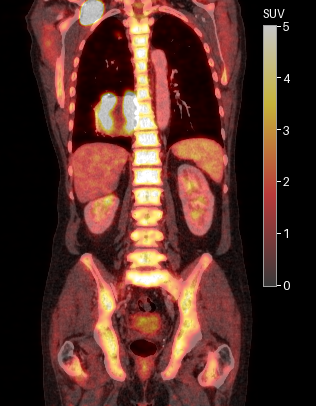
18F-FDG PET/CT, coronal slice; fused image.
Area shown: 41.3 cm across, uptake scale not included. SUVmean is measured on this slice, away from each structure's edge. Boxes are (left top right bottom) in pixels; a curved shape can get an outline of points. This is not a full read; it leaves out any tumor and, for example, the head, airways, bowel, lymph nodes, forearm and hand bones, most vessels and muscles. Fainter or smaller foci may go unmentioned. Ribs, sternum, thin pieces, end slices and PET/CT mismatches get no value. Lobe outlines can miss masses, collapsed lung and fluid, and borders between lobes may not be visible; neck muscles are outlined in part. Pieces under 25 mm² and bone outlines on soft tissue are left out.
The plane lies in the back part of the trunk.
Outlined structures:
- Left kidney: (177 164 214 234); mean SUV 1.9
- Right kidney: (84 196 118 233); mean SUV 2.2
- Liver: (73 143 126 202); mean SUV 1.9
- Lower lobe of the left lung: (167 64 222 148); mean SUV 0.4
- Lower lobe of the right lung: outline 129,72 132,74 132,87 128,85 105,86 96,94 90,106 92,130 99,136 129,137 128,150 123,146 108,141 84,142 73,150 76,91 89,91 96,87 111,84; mean SUV 0.4
- Upper lobe of the left lung: (152 15 209 73); mean SUV 0.4
- Upper lobe of the right lung: (76 17 131 90); mean SUV 0.5
- Spleen: (171 138 222 182); mean SUV 2.5
- Aorta: (151 49 169 129); mean SUV 1.5
- Right gluteus maximus: (52 317 59 334) and (69 392 75 404)
- Left gluteus medius: (201 263 237 341); mean SUV 0.8
- Right gluteus medius: (57 262 91 342); mean SUV 0.8
- Left gluteus minimus: outline 198,302 200,304 203,318 209,331 214,337 212,340 209,340 206,337 202,329 201,320 198,316
- Right gluteus minimus: (92 305 96 314) and (83 325 91 337)
- Left psoas muscle: (163 182 176 246); mean SUV 0.8
- Left iliacus muscle: (184 267 189 273)
- Right psoas muscle: (119 186 130 233); mean SUV 0.7
- Right iliacus muscle: (98 263 110 279)
- Left iliac bone, acetabulum and ischium: outline 205,252 211,255 211,260 201,272 195,289 195,318 200,328 200,338 183,355 174,376 163,379 161,372 170,361 172,344 181,320 178,306 179,288 181,288 180,285 198,262 201,254; mean SUV 3.0
- Right iliac bone, acetabulum and ischium: outline 85,252 90,254 101,277 110,287 110,282 112,286 114,308 110,315 110,324 118,345 118,359 124,373 122,380 112,378 107,372 104,352 95,340 95,327 99,318 98,289 95,277 80,259; mean SUV 3.1
- Sacrum: (124 269 179 296); mean SUV 4.4
- Right clavicle: (68 0 83 5)
- Left femur: (198 344 233 387); mean SUV 1.5
- Right femur: (58 341 86 377); mean SUV 1.2
- Left scapula: outline 193,0 201,3 206,3 211,0 213,3 212,16 223,64 212,19 209,14 and (221 66 226 84); mean SUV 1.6
- Right scapula: outline 77,6 78,17 65,31 63,39 62,88 64,98 61,106 57,100 55,86 56,59 62,47 62,37 57,16 59,14 64,18 72,16; mean SUV 2.4
- Vertebrae (parts of 17 levels): (123 0 133 6) and (142 0 150 6) and (143 5 158 13) and (123 6 132 15) and (127 17 134 20) and (129 18 148 33) and (130 34 148 46) and (132 47 147 58) and (134 61 146 71) and (135 74 147 86) and (134 87 150 100) and (135 101 153 114) and (134 115 155 129) and (132 131 159 146) and (133 149 161 165) and (132 168 162 184) and (133 187 162 204) and (131 207 161 224) and (130 227 162 245) and (127 249 166 266); mean SUV 4.7 outside the foci
- Right ribs: outline 113,8 119,9 119,11 102,18 94,27 90,29 93,22 and (123 19 126 26) and (79 39 84 48) and (74 57 77 66) and (72 72 75 80) and (70 87 73 96) and (70 102 73 112) and (69 119 72 130) and (68 141 71 151) and (68 166 71 175) and (70 192 73 198)
- Left ribs: outline 163,5 179,11 183,14 186,20 172,12 159,10 159,6 and (148 17 153 24) and (194 27 200 35) and (203 42 208 51) and (208 58 212 65) and (213 72 216 80) and (215 89 219 97) and (219 106 222 115) and (221 128 224 138) and (223 154 226 165) and (224 184 227 191)
Increased uptake in or close to the right kidney lies at (106 199 108 201); SUV up to 4.2 here.
There is a focus of increased uptake in the lower neck, right of the midline, next to a right rib and the right scapula (peak above the display maximum of SUV 5), at (79 0 103 25). An area of increased uptake lies in the chest, near the midline, next to the spine, covering (120 89 155 134); peak above the display maximum of SUV 5. An area of increased uptake lies in the chest, right of the midline, covering (95 92 116 133); peak above the display maximum of SUV 5. There is a focus of increased uptake at the edge of the spine (peak above the display maximum of SUV 5), at (134 45 147 60). Focal uptake in the spine, at (137 62 144 69): peak above the display maximum of SUV 5. There is a focus of increased uptake in the spine (peak above the display maximum of SUV 5), at (135 37 145 43). Uptake next to a vertebra can come from degenerative change or muscle, though infection, inflammation or a tumor can look alike.